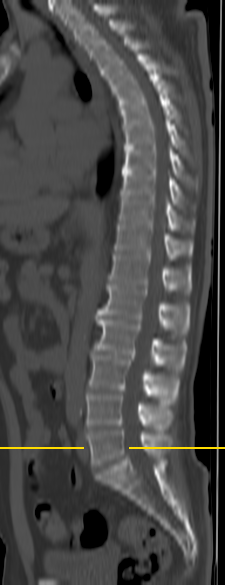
Sagittal CT along the spine; the yellow line, broken over the vertebra, marks the level of the next picture.
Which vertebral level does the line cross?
Level: L5.
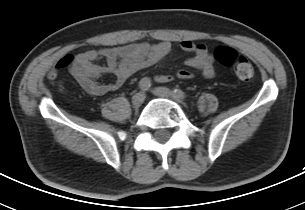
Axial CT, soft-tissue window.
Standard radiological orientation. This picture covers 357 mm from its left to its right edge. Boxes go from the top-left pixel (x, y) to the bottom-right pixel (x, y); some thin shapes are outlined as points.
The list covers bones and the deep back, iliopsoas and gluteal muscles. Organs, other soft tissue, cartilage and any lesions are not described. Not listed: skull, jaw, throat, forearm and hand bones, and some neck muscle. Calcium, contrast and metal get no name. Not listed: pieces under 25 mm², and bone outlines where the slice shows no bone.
Labeled structures:
L5: (137, 99) to (199, 168)
Left iliac bone: outline (269, 80) (274, 82) (277, 89) (275, 98) (232, 124) (219, 154) (212, 160) (209, 156) (212, 131) (226, 119) (248, 108) (264, 83)
Right iliac bone: outline (43, 98) (50, 99) (71, 122) (109, 135) (118, 155) (117, 168) (107, 162) (90, 137) (43, 116) (40, 110)
Sacrum: (119, 133) to (124, 139)
Left paraspinal muscles: (171, 149) to (206, 178)
Right paraspinal muscles: (122, 148) to (159, 181)
Left gluteus medius: (224, 105) to (268, 149)
Right gluteus medius: (48, 123) to (101, 160)
Left psoas muscle: (196, 95) to (217, 114)
Left iliopsoas muscle: (216, 114) to (226, 121)
Right psoas muscle: (102, 98) to (130, 120)
Right iliacus muscle: (69, 116) to (105, 128)